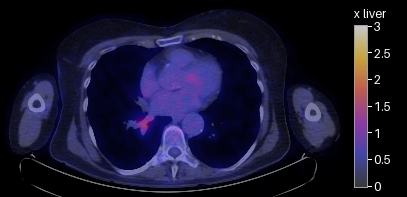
PET/CT with FDG, axial view; PET fused with CT.
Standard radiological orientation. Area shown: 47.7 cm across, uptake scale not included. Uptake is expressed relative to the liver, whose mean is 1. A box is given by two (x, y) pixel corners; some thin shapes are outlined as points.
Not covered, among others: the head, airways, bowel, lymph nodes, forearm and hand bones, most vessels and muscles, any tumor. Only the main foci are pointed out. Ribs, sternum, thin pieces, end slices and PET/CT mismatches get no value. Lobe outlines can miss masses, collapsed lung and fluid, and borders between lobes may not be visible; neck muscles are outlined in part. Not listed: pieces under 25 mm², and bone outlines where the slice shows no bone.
The slice passes through the chest.
| Structure | Location | Uptake |
|---|---|---|
| left lower lobe | (189, 75)-(260, 167) | mean uptake 0.2 times the liver's |
| right lower lobe | (94, 117)-(171, 168) and (135, 112)-(146, 115) | mean uptake 0.2 times the liver's |
| right middle lobe | (87, 47)-(160, 129) | mean uptake 0.2 times the liver's |
| left upper lobe | outline (206, 38) (229, 43) (242, 51) (255, 74) (242, 76) (234, 87) (220, 96) (224, 85) (225, 69) (219, 57) (207, 49) (189, 43) | mean uptake 0.2 times the liver's |
| right upper lobe | (91, 45)-(146, 80) | mean uptake 0.2 times the liver's |
| myocardium | outline (200, 58) (214, 60) (222, 72) (219, 90) (208, 101) (204, 101) (202, 97) (212, 85) (212, 70) (203, 65) (191, 76) (182, 72) (184, 67) | mean uptake 0.6 times the liver's |
| left atrium | (152, 87)-(199, 115) | mean uptake 0.7 times the liver's |
| right atrium | (139, 64)-(158, 96) | mean uptake 0.7 times the liver's |
| left ventricle | (179, 66)-(212, 97) | mean uptake 0.8 times the liver's |
| right ventricle | (164, 48)-(195, 68) | mean uptake 0.6 times the liver's |
| aorta | (183, 112)-(203, 135) and (158, 69)-(175, 89) | mean uptake 0.7 times the liver's |
| left deep back muscles | (178, 164)-(204, 178) | mean uptake 0.4 times the liver's |
| right deep back muscles | (147, 165)-(170, 177) | mean uptake 0.3 times the liver's |
| left humerus | (305, 103)-(319, 120) | mean uptake 0.3 times the liver's |
| right humerus | (28, 94)-(44, 111) | mean uptake 0.3 times the liver's |
| sternum | (155, 35)-(182, 45) | - |
| vertebrae (parts of two levels) | outline (172, 126) (182, 132) (185, 153) (196, 166) (181, 159) (177, 160) (181, 150) (176, 146) (167, 150) (167, 154) (173, 159) (166, 159) (154, 165) (163, 152) (163, 134) and (172, 164)-(177, 176) | mean uptake 0.7 times the liver's |
| right ribs | (101, 48)-(113, 53) and (88, 62)-(95, 70) and (84, 78)-(89, 88) and (84, 98)-(87, 111) and (89, 127)-(96, 147) and outline (160, 148) (161, 152) (155, 161) (145, 169) (132, 174) (122, 174) (118, 171) (120, 169) (134, 170) (140, 168) (149, 162) (157, 154) | - |
| left ribs | (238, 45)-(247, 52) and (251, 62)-(258, 70) and (257, 80)-(262, 91) and (259, 106)-(262, 121) and (221, 143)-(255, 170) | - |
A focus of increased uptake lies in the chest, right of the midline, at (143, 122)-(147, 126); peak uptake 1.4 times the liver's mean.